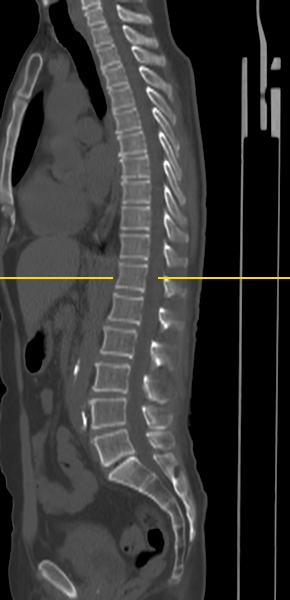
Sagittal CT along the spine; the yellow line, broken over the vertebra, marks the level of the next picture.
The line crosses the T12 vertebral body.
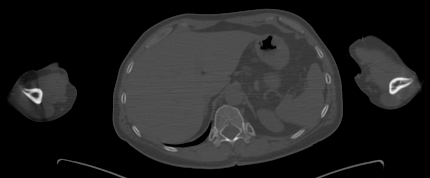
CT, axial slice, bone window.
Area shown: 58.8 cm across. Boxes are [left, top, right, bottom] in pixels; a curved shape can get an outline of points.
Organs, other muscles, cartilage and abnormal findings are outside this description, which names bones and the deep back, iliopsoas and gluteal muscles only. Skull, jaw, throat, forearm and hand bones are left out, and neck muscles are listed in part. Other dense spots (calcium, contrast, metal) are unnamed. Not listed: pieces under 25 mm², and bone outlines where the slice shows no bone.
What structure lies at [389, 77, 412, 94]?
Left humerus.
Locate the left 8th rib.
At [316, 47, 323, 58].
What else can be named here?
Right humerus: [22, 88, 42, 103]
Right 8th rib: [126, 62, 133, 72]
Left 11th rib: [291, 130, 304, 138]
Right 10th rib: [133, 126, 140, 137]
Left 9th rib: [326, 74, 330, 83]
Left deep back muscles: [236, 140, 282, 155]
Right 12th rib: [209, 129, 215, 140]
Left 12th rib: [246, 123, 254, 134]
Right 11th rib: [165, 146, 177, 151]
Left 10th rib: [321, 105, 327, 117]
Right 9th rib: [122, 93, 125, 103]
T12 vertebra: [214, 105, 249, 145]
Right deep back muscles: [186, 143, 229, 159]